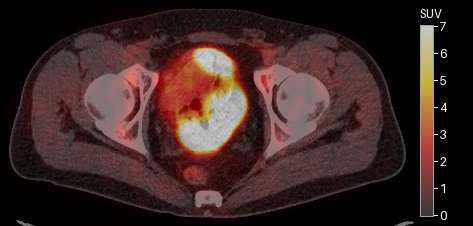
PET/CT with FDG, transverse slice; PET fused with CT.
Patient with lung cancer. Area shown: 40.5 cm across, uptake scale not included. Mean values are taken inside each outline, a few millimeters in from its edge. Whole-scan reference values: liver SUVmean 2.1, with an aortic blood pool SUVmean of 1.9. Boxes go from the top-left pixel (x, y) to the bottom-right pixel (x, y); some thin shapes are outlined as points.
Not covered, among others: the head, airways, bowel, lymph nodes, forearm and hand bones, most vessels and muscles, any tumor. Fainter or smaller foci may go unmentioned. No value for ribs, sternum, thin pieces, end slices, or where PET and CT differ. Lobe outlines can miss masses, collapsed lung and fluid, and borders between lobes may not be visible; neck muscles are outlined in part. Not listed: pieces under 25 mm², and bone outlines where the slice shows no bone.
Pelvis.
The urinary bladder is at (173, 54) to (210, 96) and (222, 127) to (231, 137), peak above SUV 7, the top of the scale. The left external iliac or femoral artery is at (275, 45) to (285, 55). Right external iliac or femoral artery at (127, 45) to (137, 53). The left external iliac or femoral vein is at (263, 49) to (276, 64). Right external iliac or femoral vein at (138, 49) to (150, 62). Left gluteus maximus outline (366, 133) (374, 136) (373, 155) (367, 164) (295, 182) (250, 201) (235, 199) (235, 194) (249, 180) (272, 163): SUVmean 0.5. The right gluteus maximus is at outline (43, 131) (49, 136) (96, 146) (136, 160) (170, 180) (182, 193) (182, 202) (175, 204) (105, 173) (51, 164) (43, 158) (38, 147), SUVmean 0.6. Left gluteus medius, (346, 74) to (374, 135), SUVmean 0.8. Right gluteus medius, (32, 71) to (66, 136), SUVmean 0.7. Left gluteus minimus, (329, 69) to (351, 122), SUVmean 0.6. Right gluteus minimus, (64, 93) to (91, 130), SUVmean 0.8. Left iliopsoas, (278, 40) to (325, 67), SUVmean 0.7. Right iliopsoas, (87, 40) to (133, 67), SUVmean 0.7. Left hip bone around the acetabulum outline (275, 65) (291, 70) (278, 95) (281, 106) (288, 115) (314, 122) (315, 127) (265, 157) (272, 140) (272, 122) (264, 95) (253, 76) (255, 72): SUVmean 0.9. Right hip bone around the acetabulum, (98, 65) to (157, 153), SUVmean 1.1. Sacrum, (195, 191) to (221, 206), SUVmean 0.6. The left femur is at (277, 73) to (328, 124), SUVmean 0.5. Right femur (84, 73) to (133, 122): SUVmean 0.5.
Increased uptake in or close to the urinary bladder lies at (177, 48) to (246, 152); peak above SUV 7, the top of the scale.